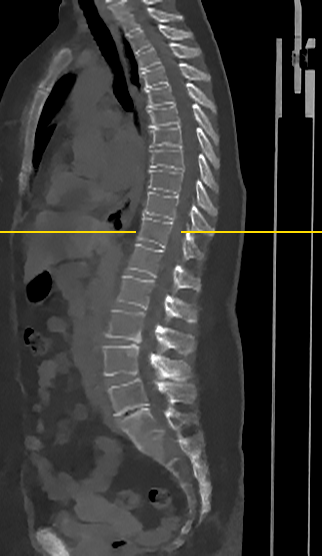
The yellow line on this side view shows where the following axial slice lies.
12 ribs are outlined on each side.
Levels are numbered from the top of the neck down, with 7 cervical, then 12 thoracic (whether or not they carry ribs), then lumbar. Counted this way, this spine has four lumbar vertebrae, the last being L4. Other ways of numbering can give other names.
The slice is at T11.
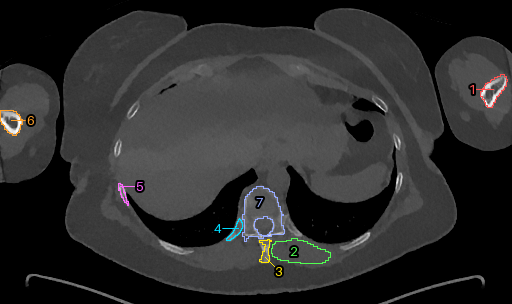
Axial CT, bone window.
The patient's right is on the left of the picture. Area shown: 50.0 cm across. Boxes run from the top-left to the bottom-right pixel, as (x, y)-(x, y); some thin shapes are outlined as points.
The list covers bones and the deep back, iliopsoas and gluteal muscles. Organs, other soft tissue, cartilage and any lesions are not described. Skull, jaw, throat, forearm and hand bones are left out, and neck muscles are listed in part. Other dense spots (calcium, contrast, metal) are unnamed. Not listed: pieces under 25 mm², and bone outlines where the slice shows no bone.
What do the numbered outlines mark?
1: left humerus
2: left deep back muscles
3: T10 vertebra
4: right 11th rib
5: right 9th rib
6: right humerus
7: T11 vertebra
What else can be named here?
Left 7th rib: (372, 97)-(387, 111)
Left 8th rib: (392, 134)-(399, 148)
Left 9th rib: (395, 172)-(402, 191)
Left 10th rib: (340, 232)-(371, 250)
Left 11th rib: (283, 215)-(302, 236)
Right 7th rib: (127, 101)-(139, 117)
Right 8th rib: (114, 138)-(120, 156)
Right 10th rib: (158, 240)-(193, 254)
Right deep back muscles: (201, 241)-(259, 267)